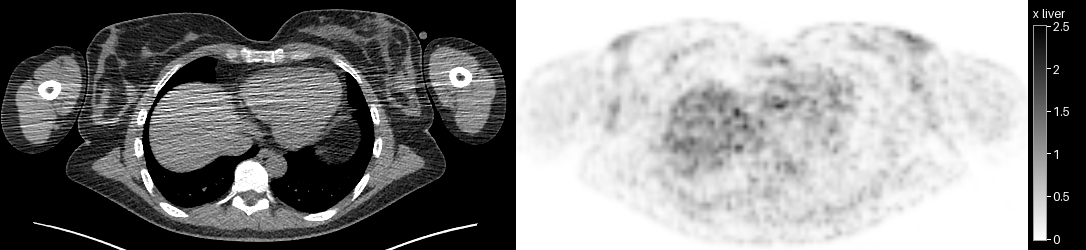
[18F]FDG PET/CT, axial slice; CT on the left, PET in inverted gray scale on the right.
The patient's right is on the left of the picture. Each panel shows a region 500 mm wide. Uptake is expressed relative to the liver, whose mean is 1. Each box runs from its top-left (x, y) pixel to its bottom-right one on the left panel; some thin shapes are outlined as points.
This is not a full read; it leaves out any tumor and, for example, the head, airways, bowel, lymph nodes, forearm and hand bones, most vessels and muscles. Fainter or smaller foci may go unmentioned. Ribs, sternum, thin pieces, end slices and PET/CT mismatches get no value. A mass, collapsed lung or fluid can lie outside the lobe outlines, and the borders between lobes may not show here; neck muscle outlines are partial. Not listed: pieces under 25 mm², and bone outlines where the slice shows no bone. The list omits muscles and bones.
Level of the lung bases and upper abdomen.
On this slice:
Liver: (150, 85) to (232, 168); mean uptake on this slice 1.0 times the whole liver's mean
Left lower lobe: (272, 110) to (374, 213); mean uptake 0.3 times the liver's
Right lower lobe: outline (150, 111) (149, 147) (155, 159) (173, 171) (191, 171) (218, 156) (240, 157) (252, 148) (257, 153) (235, 165) (231, 184) (220, 196) (194, 207) (178, 207) (159, 192) (147, 168) (143, 134); mean uptake 0.4 times the liver's
Right middle lobe: outline (201, 57) (217, 60) (214, 86) (187, 82) (173, 87) (153, 106) (167, 80); mean uptake 0.2 times the liver's
Left upper lobe: (347, 74) to (367, 110)
Myocardium: outline (318, 72) (331, 72) (340, 81) (342, 99) (339, 107) (313, 142) (300, 148) (283, 147) (272, 133) (272, 120) (301, 84); mean uptake 0.5 times the liver's
Left ventricle: (288, 78) to (336, 134); mean uptake 0.8 times the liver's
Right ventricle: (241, 68) to (319, 120); mean uptake 0.8 times the liver's
Aorta: (267, 156) to (287, 178); mean uptake 0.9 times the liver's
Inferior vena cava: (219, 134) to (251, 155); mean uptake 0.9 times the liver's